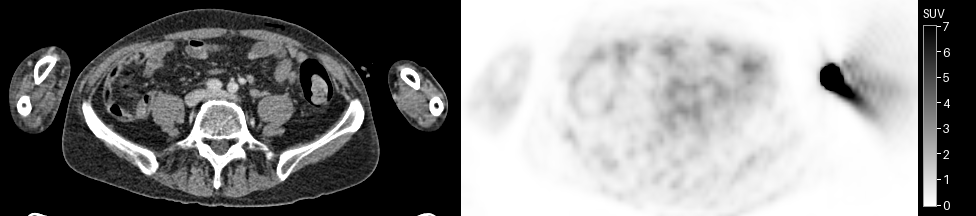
PET/CT with FDG, axial slice; CT on the left, PET in inverted gray scale on the right.
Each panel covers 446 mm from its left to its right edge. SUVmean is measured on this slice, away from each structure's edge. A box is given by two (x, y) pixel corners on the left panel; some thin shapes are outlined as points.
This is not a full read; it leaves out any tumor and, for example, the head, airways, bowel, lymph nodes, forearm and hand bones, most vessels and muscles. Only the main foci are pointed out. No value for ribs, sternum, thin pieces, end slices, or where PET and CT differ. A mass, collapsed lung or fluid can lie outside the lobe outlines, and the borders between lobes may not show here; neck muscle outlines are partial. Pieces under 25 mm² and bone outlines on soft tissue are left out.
Lower abdomen, at the iliac crests.
Left common iliac artery at (227, 81)-(238, 92). Right common iliac artery at (206, 78)-(221, 89). The left common iliac vein is at (204, 90)-(240, 102). Right common iliac vein: (184, 90)-(203, 106). Left deep back muscles, (226, 164)-(272, 196), SUVmean 0.8. The right deep back muscles are at (159, 158)-(211, 194), SUVmean 0.7. Left gluteus medius outline (343, 133) (349, 133) (351, 139) (340, 151) (322, 162) (299, 166) (306, 156): SUVmean 0.4. The right gluteus medius is at (109, 146)-(132, 160). The left psoas is at (258, 95)-(291, 132), SUVmean 1.3. Right psoas (152, 95)-(183, 131): SUVmean 0.8. Left ilium, outline (352, 100) (358, 100) (363, 110) (358, 128) (343, 132) (320, 148) (302, 155) (288, 176) (279, 179) (276, 169) (282, 153) (320, 140) (343, 120), SUVmean 0.6. The right ilium is at outline (84, 101) (89, 103) (101, 123) (119, 138) (152, 152) (157, 163) (155, 171) (147, 174) (131, 154) (98, 137) (85, 122), SUVmean 0.9. Vertebra, outline (209, 101) (225, 101) (237, 106) (243, 113) (249, 134) (266, 147) (253, 149) (248, 140) (242, 142) (238, 146) (240, 157) (233, 157) (221, 167) (217, 188) (213, 185) (215, 167) (199, 154) (198, 143) (193, 140) (189, 146) (178, 145) (190, 134) (199, 110), SUVmean 2.0.
There is increased uptake outside the named organs at (359, 63)-(403, 106) (peak above SUV 7, the top of the scale).